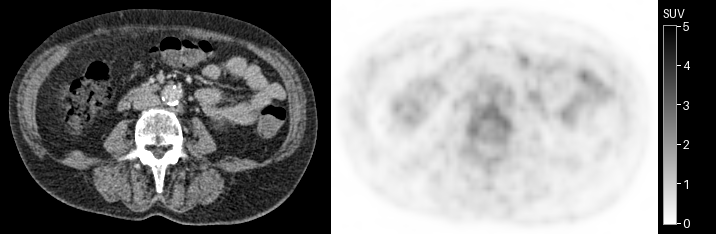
PET/CT with FDG, transverse slice; left: CT; right: PET, darker meaning more uptake.
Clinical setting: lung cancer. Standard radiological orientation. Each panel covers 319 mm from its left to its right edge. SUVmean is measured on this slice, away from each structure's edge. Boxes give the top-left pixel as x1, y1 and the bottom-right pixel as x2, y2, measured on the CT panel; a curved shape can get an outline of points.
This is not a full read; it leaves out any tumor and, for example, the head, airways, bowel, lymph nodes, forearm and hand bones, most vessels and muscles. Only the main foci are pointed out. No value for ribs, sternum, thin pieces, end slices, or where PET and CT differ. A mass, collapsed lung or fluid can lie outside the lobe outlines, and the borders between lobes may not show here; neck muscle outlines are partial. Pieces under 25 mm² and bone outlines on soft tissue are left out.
Abdomen.
On this slice:
- Aorta: x1=161 y1=84 x2=182 y2=103; SUVmean 1.5
- Inferior vena cava: x1=134 y1=93 x2=159 y2=108; SUVmean 1.3
- Left deep back muscles: x1=167 y1=166 x2=222 y2=209; SUVmean 0.6
- Right deep back muscles: x1=94 y1=166 x2=153 y2=208; SUVmean 0.6
- Left psoas: x1=192 y1=120 x2=214 y2=153; SUVmean 0.7
- Right psoas: x1=104 y1=121 x2=128 y2=153; SUVmean 0.8
- Vertebra: x1=125 y1=111 x2=186 y2=191; SUVmean 1.9